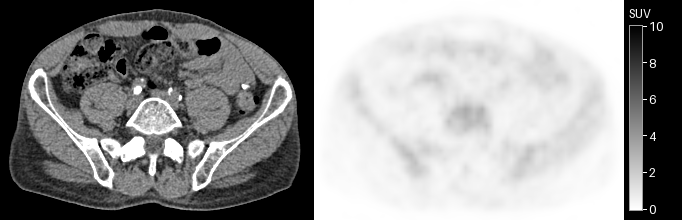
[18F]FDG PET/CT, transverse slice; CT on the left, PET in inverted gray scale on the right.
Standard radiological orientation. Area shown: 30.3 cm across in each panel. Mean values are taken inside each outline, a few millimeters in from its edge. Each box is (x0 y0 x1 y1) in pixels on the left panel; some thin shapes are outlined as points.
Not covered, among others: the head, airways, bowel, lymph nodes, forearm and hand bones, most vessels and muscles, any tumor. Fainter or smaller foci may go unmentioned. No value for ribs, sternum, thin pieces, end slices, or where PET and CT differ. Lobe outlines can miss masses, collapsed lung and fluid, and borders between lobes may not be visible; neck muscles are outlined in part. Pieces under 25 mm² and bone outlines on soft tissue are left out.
Pelvis.
Left iliac artery at (168 89 181 100). Right iliac artery: (132 78 144 94). Left iliac vein at (152 89 178 109). The right iliac vein is at (125 94 140 109). Left paraspinal muscles (158 163 187 196): mean SUV 0.5. The right paraspinal muscles are at (116 160 147 193), mean SUV 0.5. Left gluteus maximus: (219 174 252 188). Right gluteus maximus (42 160 91 185): mean SUV 0.4. Left gluteus medius, outline 287,107 292,110 291,123 274,151 238,173 219,176 219,166, mean SUV 1.2. Right gluteus medius outline 27,98 34,101 47,119 80,150 89,168 70,165 42,146 25,111: mean SUV 0.5. Left psoas muscle (185 87 227 129): mean SUV 0.6. Left iliacus muscle, outline 265,95 266,100 260,116 251,125 234,136 215,139 216,134 236,121 254,114 262,105, mean SUV 0.7. The right psoas muscle is at (82 83 124 125), mean SUV 0.6. Right iliacus muscle, outline 51,94 55,95 65,109 80,114 84,122 95,130 95,134 81,133 70,125 59,113, mean SUV 0.6. Left iliac bone outline 278,77 288,81 291,89 288,103 280,113 253,129 228,151 215,166 209,182 193,190 193,174 210,144 243,134 261,116: mean SUV 1.6. The right iliac bone is at outline 36,69 44,70 50,102 64,122 82,137 97,141 104,160 114,172 111,188 98,182 92,164 78,144 31,96 30,78, mean SUV 1.7. Sacrum (101 138 141 159) and (187 140 203 157) and (167 140 183 154): mean SUV 1.5. Vertebra (127 98 180 133) and (164 146 174 157) and (133 150 143 157) and (148 157 155 174): mean SUV 2.4.